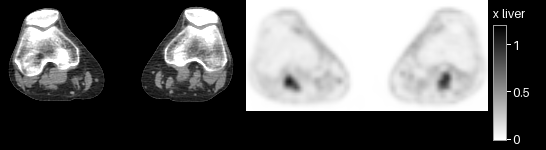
FDG PET/CT, axial slice; CT on the left, PET in inverted gray scale on the right.
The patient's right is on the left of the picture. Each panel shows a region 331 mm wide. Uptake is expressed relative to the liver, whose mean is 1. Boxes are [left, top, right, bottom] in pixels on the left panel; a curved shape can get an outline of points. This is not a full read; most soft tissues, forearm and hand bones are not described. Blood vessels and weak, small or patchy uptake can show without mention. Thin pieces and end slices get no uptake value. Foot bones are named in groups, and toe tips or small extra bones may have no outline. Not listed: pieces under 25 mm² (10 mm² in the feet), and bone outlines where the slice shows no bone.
Level of the knees.
Anatomy and uptake:
- Left femur: [165, 25, 226, 71]; mean uptake 0.1 times the liver's
- Right femur: [15, 26, 78, 75]; mean uptake 0.1 times the liver's
- Left patella: [185, 9, 216, 25]; mean uptake 0.1 times the liver's
- Right patella: [27, 10, 57, 27]; mean uptake 0.2 times the liver's